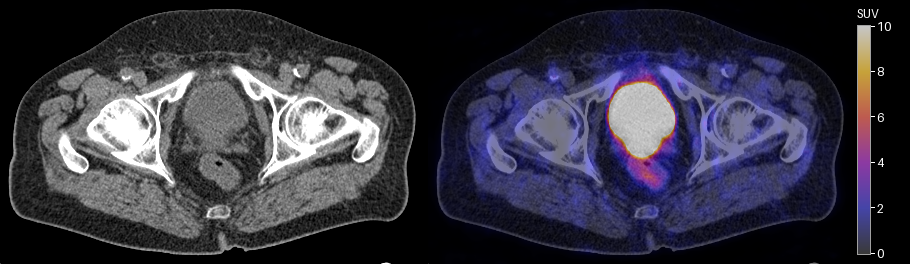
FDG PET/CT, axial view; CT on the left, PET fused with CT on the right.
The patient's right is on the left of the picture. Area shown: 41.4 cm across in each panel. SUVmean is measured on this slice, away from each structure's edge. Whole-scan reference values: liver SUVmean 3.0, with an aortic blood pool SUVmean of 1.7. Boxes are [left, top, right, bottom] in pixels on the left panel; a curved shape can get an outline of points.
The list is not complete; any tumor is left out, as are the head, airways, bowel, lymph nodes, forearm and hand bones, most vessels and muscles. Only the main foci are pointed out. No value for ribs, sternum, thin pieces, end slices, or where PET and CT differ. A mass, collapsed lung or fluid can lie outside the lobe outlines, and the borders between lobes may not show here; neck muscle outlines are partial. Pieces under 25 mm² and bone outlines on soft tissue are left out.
Pelvic level.
Bladder [183, 79, 247, 149]: peak above the display maximum of SUV 10. Left femoral artery: [294, 64, 308, 77]. Right femoral artery: [120, 67, 131, 80]. Left femoral vein: [280, 64, 294, 83]. Right femoral vein at [132, 72, 147, 85]. The left gluteus maximus is at [237, 164, 374, 230], mean SUV 1.0. Right gluteus maximus, [51, 169, 196, 236], mean SUV 0.9. Right gluteus medius at [43, 127, 59, 156]. Left iliopsoas muscle, [312, 71, 341, 102], mean SUV 1.0. Right iliopsoas muscle [83, 77, 122, 97]: mean SUV 0.8. The left pelvic bone around the acetabulum is at outline 232,64 242,67 274,91 296,97 279,115 279,125 295,140 314,146 313,154 280,166 263,177 261,171 268,165 274,150 274,111 267,99 254,99 246,93 240,81 228,71, mean SUV 1.2. Right pelvic bone around the acetabulum outline 188,71 197,74 184,94 166,103 159,114 159,156 167,169 168,179 150,168 115,156 114,152 125,151 142,140 148,130 148,115 135,102 135,97 167,86: mean SUV 0.9. Coccyx or lowest sacrum: [208, 206, 227, 217]. Left femur [285, 96, 379, 161]: mean SUV 0.9. Right femur [84, 98, 150, 154] and [58, 132, 87, 172]: mean SUV 0.7.
Increased uptake in or close to the bladder lies at [179, 76, 247, 182]; peak above the display maximum of SUV 10.